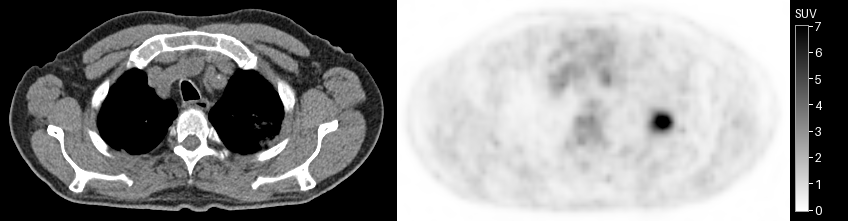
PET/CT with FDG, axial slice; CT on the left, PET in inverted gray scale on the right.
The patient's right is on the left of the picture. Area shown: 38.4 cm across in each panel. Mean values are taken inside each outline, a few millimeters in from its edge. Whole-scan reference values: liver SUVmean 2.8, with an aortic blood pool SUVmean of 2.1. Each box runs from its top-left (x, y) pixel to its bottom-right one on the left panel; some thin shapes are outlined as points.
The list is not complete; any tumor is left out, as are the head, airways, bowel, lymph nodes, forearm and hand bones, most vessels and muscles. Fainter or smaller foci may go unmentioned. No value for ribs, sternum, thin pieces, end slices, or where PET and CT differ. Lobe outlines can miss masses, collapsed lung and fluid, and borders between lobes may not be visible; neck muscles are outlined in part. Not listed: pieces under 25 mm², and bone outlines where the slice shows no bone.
Thoracic level.
Anatomy and uptake:
Left upper lobe: (210, 70) to (282, 154); SUVmean 0.9, well below the liver
Right upper lobe: (99, 70) to (176, 153); SUVmean 0.5, well below the liver
Left deep back muscles: (196, 157) to (226, 183); SUVmean 0.9
Right deep back muscles: (154, 157) to (186, 180); SUVmean 0.9
Left scapula: outline (334, 120) (337, 127) (322, 138) (319, 151) (308, 167) (314, 181) (311, 187) (302, 189) (294, 177) (254, 185) (259, 177) (279, 177) (302, 164) (316, 149) (320, 125); SUVmean 1.1
Right scapula: outline (49, 125) (61, 129) (64, 150) (81, 169) (110, 176) (123, 174) (126, 180) (93, 178) (81, 190) (71, 189) (75, 171) (63, 155) (60, 142) (49, 134); SUVmean 1.1
Sternum: (163, 31) to (219, 51)
Vertebra: outline (187, 112) (201, 115) (206, 120) (206, 146) (222, 154) (222, 159) (203, 154) (195, 161) (190, 173) (187, 161) (174, 151) (181, 146) (193, 152) (202, 145) (200, 138) (192, 133) (179, 142) (177, 123); SUVmean 2.1
Right ribs: (128, 41) to (152, 68) and (93, 83) to (107, 108) and (90, 132) to (110, 156)
Left ribs: (230, 37) to (256, 68) and (279, 84) to (293, 109) and (210, 129) to (217, 140) and (257, 140) to (286, 159)
There is a focus of increased uptake in the left lung field, in or next to the left upper lobe (peak above SUV 7, the top of the scale), at (254, 112) to (275, 131).